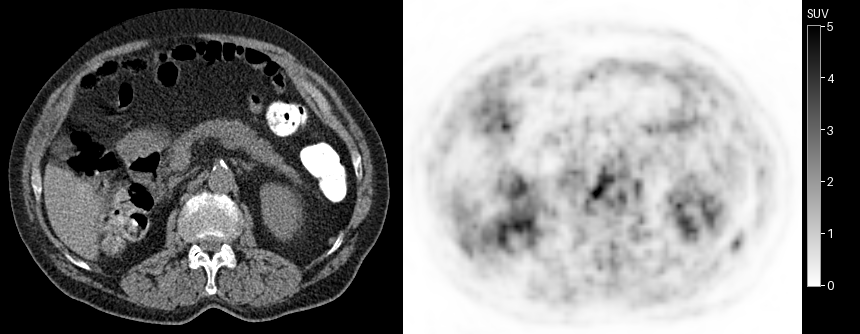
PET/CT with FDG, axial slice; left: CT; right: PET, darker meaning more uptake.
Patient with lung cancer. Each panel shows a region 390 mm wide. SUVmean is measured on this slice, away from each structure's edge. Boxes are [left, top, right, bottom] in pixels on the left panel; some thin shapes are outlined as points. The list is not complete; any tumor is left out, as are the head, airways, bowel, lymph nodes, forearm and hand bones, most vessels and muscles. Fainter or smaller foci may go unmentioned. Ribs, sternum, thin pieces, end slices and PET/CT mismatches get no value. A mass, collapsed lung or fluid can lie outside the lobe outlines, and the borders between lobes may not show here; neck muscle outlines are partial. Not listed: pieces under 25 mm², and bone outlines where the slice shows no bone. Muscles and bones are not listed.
The slice passes through the abdomen.
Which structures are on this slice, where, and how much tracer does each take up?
[{"structure": "left adrenal", "location": "[241, 162, 254, 170]"}, {"structure": "gallbladder", "location": "[58, 142, 66, 149]"}, {"structure": "left kidney", "location": "[260, 184, 302, 240]"}, {"structure": "liver", "location": "[44, 164, 105, 260]", "uptake": "mean SUV 1.4"}, {"structure": "pancreas", "location": "outline 213,119 242,122 268,142 284,164 296,171 297,181 276,167 253,158 228,138 211,135 192,143 189,152 184,150 175,156 170,166 167,158 170,145 190,128", "uptake": "mean SUV 0.9"}, {"structure": "aorta", "location": "[209, 165, 234, 192]", "uptake": "mean SUV 2.0"}, {"structure": "IVC", "location": "[169, 177, 180, 186]"}, {"structure": "portal or splenic vein", "location": "[172, 151, 189, 169] and [220, 139, 237, 149]"}]
There is also increased uptake at [121, 221, 127, 226] (SUV up to 4.4 here), outside the named organs. Uptake is also increased at [189, 178, 206, 197] and [111, 223, 119, 230] (brightest of these: peak above the display maximum of SUV 5).